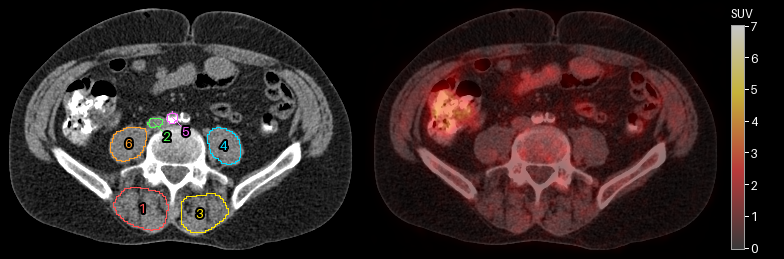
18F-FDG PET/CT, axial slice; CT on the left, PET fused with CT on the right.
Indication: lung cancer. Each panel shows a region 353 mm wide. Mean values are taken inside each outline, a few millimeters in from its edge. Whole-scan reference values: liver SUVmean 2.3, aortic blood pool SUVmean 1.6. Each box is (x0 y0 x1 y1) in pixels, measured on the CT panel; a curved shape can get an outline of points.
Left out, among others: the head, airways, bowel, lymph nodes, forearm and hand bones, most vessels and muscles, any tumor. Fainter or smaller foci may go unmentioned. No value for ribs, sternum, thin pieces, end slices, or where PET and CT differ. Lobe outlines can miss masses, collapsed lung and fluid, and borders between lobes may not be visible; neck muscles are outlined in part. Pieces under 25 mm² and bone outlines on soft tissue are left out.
Level of the iliac crests.
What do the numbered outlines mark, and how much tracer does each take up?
1: right paraspinal muscles, mean SUV 0.8
2: IVC
3: left paraspinal muscles, mean SUV 0.8
4: left psoas muscle, mean SUV 0.9
5: right common iliac artery
6: right psoas muscle, mean SUV 0.9
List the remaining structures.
Left common iliac artery: (180 113 189 121)
Left iliac bone: outline 293,142 300,144 300,160 256,187 235,209 232,206 235,188 269,167; mean SUV 1.1
Right iliac bone: outline 55,147 103,179 111,190 109,198 99,197 61,166 53,155 52,148; mean SUV 1.1
Vertebra: outline 166,130 191,130 199,134 203,142 203,160 223,174 226,183 211,177 202,186 187,181 175,190 170,203 169,187 160,178 149,181 142,173 121,175 124,168 142,164 147,157 150,139; mean SUV 1.5